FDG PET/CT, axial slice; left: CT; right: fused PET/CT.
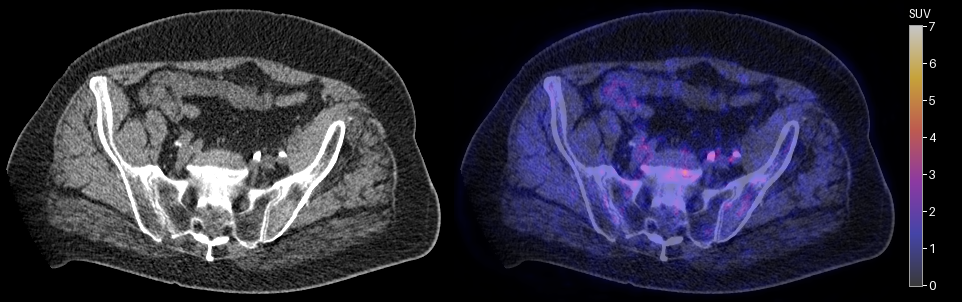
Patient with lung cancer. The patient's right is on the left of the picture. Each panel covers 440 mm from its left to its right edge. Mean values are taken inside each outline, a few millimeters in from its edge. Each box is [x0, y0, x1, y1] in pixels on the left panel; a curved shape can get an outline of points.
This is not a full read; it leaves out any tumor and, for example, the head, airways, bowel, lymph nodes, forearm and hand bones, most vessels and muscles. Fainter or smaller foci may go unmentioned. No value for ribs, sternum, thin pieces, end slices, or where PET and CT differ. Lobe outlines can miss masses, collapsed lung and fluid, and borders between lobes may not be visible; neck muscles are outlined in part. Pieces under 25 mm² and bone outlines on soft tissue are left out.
The slice passes through the pelvis.
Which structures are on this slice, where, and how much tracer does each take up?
[{"structure": "left iliac artery", "location": "[277, 151, 287, 162]"}, {"structure": "right iliac artery", "location": "[175, 131, 191, 146]"}, {"structure": "left iliac vein", "location": "[260, 154, 276, 169]"}, {"structure": "right iliac vein", "location": "[177, 145, 190, 161]"}, {"structure": "left deep back muscles", "location": "[221, 245, 245, 259]", "uptake": "SUVmean 0.8"}, {"structure": "right deep back muscles", "location": "[175, 237, 203, 255]", "uptake": "SUVmean 0.8"}, {"structure": "left gluteus maximus", "location": "[268, 214, 385, 266]", "uptake": "SUVmean 0.6"}, {"structure": "right gluteus maximus", "location": "[46, 196, 142, 250]", "uptake": "SUVmean 0.7"}, {"structure": "left gluteus medius", "location": "[301, 134, 388, 221]", "uptake": "SUVmean 0.8"}, {"structure": "right gluteus medius", "location": "[52, 102, 125, 204]", "uptake": "SUVmean 1.1"}, {"structure": "left gluteus minimus", "location": "outline 355,123 364,127 365,138 353,162 327,187 321,187 334,169 345,147 346,134", "uptake": "SUVmean 0.7"}, {"structure": "right gluteus minimus", "location": "[83, 93, 100, 149]", "uptake": "SUVmean 1.1"}, {"structure": "left iliopsoas", "location": "[286, 102, 347, 172]", "uptake": "SUVmean 0.9"}, {"structure": "right iliopsoas", "location": "[111, 91, 166, 162]", "uptake": "SUVmean 0.8"}, {"structure": "left hip bone", "location": "outline 337,120 344,122 344,136 333,166 311,190 285,230 276,238 264,241 264,217 280,196 281,182 308,166 320,150 326,131", "uptake": "SUVmean 1.4"}, {"structure": "right ilium", "location": "outline 97,76 106,80 113,113 113,136 120,152 137,167 153,167 146,173 146,179 163,217 159,241 141,230 120,170 101,142 97,99 89,86 92,77", "uptake": "SUVmean 1.2"}, {"structure": "sacrum", "location": "[147, 165, 280, 259]", "uptake": "SUVmean 1.2"}]